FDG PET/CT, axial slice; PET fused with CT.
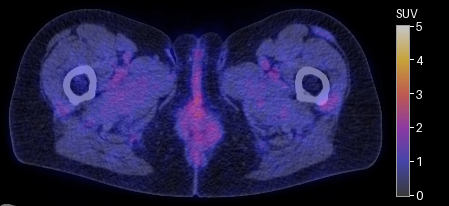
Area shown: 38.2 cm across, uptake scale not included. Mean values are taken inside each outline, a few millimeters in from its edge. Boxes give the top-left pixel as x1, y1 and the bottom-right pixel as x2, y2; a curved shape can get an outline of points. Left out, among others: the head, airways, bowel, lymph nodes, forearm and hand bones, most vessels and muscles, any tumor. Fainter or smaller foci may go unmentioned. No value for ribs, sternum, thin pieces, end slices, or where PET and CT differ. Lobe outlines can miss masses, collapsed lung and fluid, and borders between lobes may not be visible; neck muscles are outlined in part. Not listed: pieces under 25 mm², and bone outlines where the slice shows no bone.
Level of the upper thighs, below the pelvic bones.
Anatomy and uptake:
Left gluteus maximus: x1=260 y1=119 x2=333 y2=176; SUVmean about 0.7
Right gluteus maximus: x1=58 y1=119 x2=146 y2=173; SUVmean about 0.7
Left femur: x1=295 y1=66 x2=329 y2=104; SUVmean about 0.6
Right femur: x1=63 y1=65 x2=96 y2=104; SUVmean about 0.8